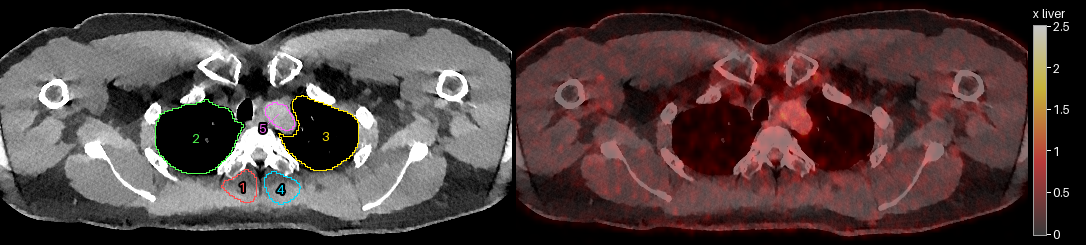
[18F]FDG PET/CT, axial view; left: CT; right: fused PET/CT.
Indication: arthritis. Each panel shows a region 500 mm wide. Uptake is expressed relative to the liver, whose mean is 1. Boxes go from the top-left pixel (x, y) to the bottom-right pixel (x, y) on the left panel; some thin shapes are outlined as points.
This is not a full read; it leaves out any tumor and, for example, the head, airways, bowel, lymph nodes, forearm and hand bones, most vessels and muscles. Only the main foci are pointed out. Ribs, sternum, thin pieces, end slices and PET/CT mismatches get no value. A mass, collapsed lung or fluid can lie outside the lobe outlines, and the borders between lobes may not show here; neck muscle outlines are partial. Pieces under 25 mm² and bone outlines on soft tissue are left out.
Chest.
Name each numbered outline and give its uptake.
1: right deep back muscles, mean uptake 0.4 times the liver's
2: right upper lobe, mean uptake 0.3 times the liver's
3: left upper lobe, mean uptake 0.2 times the liver's
4: left deep back muscles, mean uptake 0.4 times the liver's
5: aorta, mean uptake 0.8 times the liver's
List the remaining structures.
Left clavicle: (270, 52) to (301, 84); mean uptake 0.4 times the liver's
Right clavicle: (199, 53) to (240, 83); mean uptake 0.3 times the liver's
Left humerus: (437, 68) to (467, 101); mean uptake 0.2 times the liver's
Right humerus: (38, 78) to (68, 107); mean uptake 0.2 times the liver's
Left scapula: outline (416, 142) (427, 145) (426, 155) (406, 168) (397, 186) (380, 204) (364, 209) (365, 205) (381, 199) (396, 184); mean uptake 0.3 times the liver's
Right scapula: outline (89, 141) (97, 141) (102, 145) (112, 167) (123, 181) (135, 190) (152, 194) (154, 199) (150, 201) (124, 186) (106, 161) (90, 158) (84, 150) (84, 144); mean uptake 0.3 times the liver's
Vertebrae (parts of two levels): (241, 127) to (274, 146) and (262, 147) to (292, 175) and (226, 148) to (255, 178); mean uptake 0.5 times the liver's
Right ribs: (181, 88) to (203, 102) and (146, 103) to (160, 122) and (218, 143) to (241, 173) and (144, 148) to (176, 179)
Left ribs: (306, 83) to (334, 104) and (357, 106) to (373, 127) and (275, 141) to (297, 166) and (355, 145) to (370, 165)